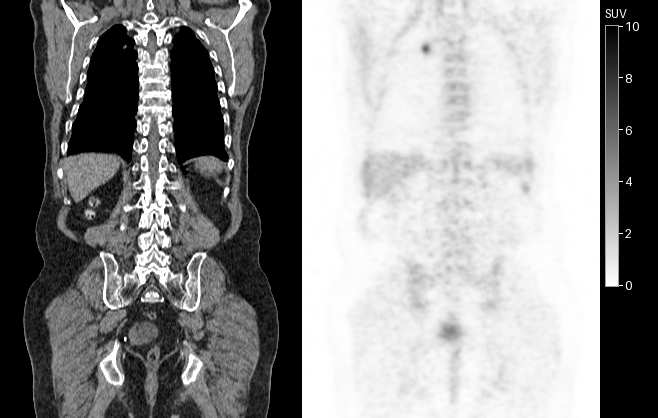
FDG PET/CT, coronal view; left: CT; right: PET, darker meaning more uptake.
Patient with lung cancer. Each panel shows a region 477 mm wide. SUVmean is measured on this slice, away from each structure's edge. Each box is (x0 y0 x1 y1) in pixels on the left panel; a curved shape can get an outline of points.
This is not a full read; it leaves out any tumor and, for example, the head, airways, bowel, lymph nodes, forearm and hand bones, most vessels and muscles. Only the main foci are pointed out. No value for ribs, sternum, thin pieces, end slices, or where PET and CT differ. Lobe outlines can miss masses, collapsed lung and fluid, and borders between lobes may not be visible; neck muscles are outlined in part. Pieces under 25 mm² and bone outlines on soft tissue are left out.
The plane lies in the back part of the trunk.
Bladder, (137 326 157 340), SUV up to 4.9 here. Liver, (65 154 118 201), mean SUV 2.0. Lower lobe of the left lung (171 69 226 162): mean SUV 0.5, well below the liver. The lower lobe of the right lung is at (67 73 137 160), mean SUV 0.5, well below the liver. The upper lobe of the left lung is at (170 28 213 80), mean SUV 0.5, well below the liver. The upper lobe of the right lung is at (86 26 137 89), mean SUV 0.5, well below the liver. Spleen, (195 157 221 173), mean SUV 1.9, similar to the liver. Left paraspinal muscles (169 212 193 254) and (154 0 174 18): mean SUV 1.3. Right paraspinal muscles (112 229 138 258) and (126 0 144 20): mean SUV 1.5. The left gluteus maximus is at (206 292 255 417), mean SUV 0.6. Right gluteus maximus (46 289 95 417): mean SUV 0.6. Left gluteus medius (201 259 226 306): mean SUV 0.7. Right gluteus medius, (79 257 103 303), mean SUV 0.8. Left iliac bone (183 251 205 310): mean SUV 1.8. The left ischium is at (181 354 201 383), mean SUV 0.6. Right iliac bone (100 251 120 308): mean SUV 2.0. Right ischium, (100 343 123 385), mean SUV 0.7. The sacrum is at (159 274 185 308) and (118 274 144 306) and (140 291 162 301), mean SUV 1.2. Left scapula, outline 239,0 249,0 250,6 244,11 242,18 227,32 234,71 233,91 230,95 228,88 233,81 233,71 226,37 217,27 211,27 205,21 208,19 215,26 226,30 236,18 239,10, mean SUV 0.6. The right scapula is at outline 61,0 66,6 70,7 78,21 86,22 80,24 73,37 69,66 69,100 67,100 66,86 74,26 69,20 and (89 17 95 21), mean SUV 0.8. Vertebrae (parts of 17 levels) (147 0 152 8) and (144 13 157 23) and (130 17 172 35) and (140 34 146 44) and (156 34 162 44) and (140 51 149 65) and (154 51 162 65) and (140 66 165 80) and (140 81 167 95) and (140 96 168 108) and (142 111 152 121) and (157 111 165 123) and (142 124 148 134) and (159 124 164 136) and (140 139 147 151) and (159 139 166 151) and (140 154 147 170) and (159 154 167 171) and (133 172 151 203) and outline 163,172 169,182 178,182 178,186 176,188 163,186 160,191 159,205 154,194 154,184 161,179 and (136 193 170 226) and (124 204 130 211) and (180 204 184 209) and (139 214 144 228) and (164 214 170 228) and (142 223 166 248) and (138 236 141 246) and (166 236 170 246) and (139 244 166 263) and (135 255 139 263) and (167 255 171 263) and (139 262 164 275): mean SUV 1.8. The right ribs are at (122 21 131 29) and (134 36 139 44) and (90 37 97 48) and (138 49 141 57) and (83 56 89 66) and (79 73 85 81) and (77 88 82 98) and (70 105 78 115) and (138 107 140 113) and (67 120 71 130) and (137 120 141 132) and (133 141 138 151) and (62 142 66 153) and (133 163 138 170) and (58 167 62 177) and (65 197 69 203). The left ribs are at (172 19 186 25) and (195 30 207 42) and (164 34 170 44) and (163 49 166 57) and (209 51 216 61) and (214 66 219 74) and (165 66 166 70) and (217 82 223 91) and (220 97 225 108) and (167 107 170 115) and (223 114 227 125) and (166 122 171 132) and (224 135 230 147) and (168 142 173 151) and (227 159 233 168) and (169 163 175 171) and (223 187 227 196).
There is a focus of increased uptake in the right lung field, in or next to the upper lobe of the right lung (SUV up to 5.9 here), at (119 43 127 53).